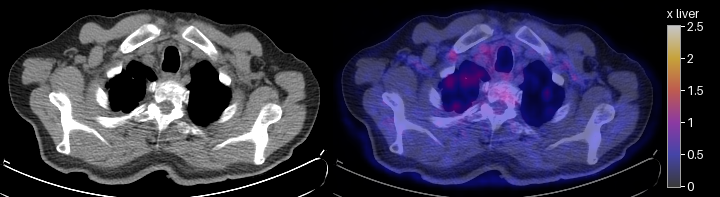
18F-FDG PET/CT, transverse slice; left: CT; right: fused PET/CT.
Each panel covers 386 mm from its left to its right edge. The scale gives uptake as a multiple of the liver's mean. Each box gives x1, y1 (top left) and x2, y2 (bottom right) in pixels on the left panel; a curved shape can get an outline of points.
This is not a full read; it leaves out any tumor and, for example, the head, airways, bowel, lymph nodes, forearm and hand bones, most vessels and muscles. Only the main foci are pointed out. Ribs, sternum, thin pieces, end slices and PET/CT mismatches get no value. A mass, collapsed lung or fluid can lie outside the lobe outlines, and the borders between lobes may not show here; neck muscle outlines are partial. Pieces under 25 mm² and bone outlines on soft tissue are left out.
Level of the thoracic inlet.
Upper lobe of the left lung, x1=187 y1=61 x2=229 y2=125, about 0.4 x liver. Upper lobe of the right lung x1=108 y1=61 x2=156 y2=111: about 0.5 x liver. Left lobe of the thyroid: x1=177 y1=40 x2=188 y2=54. Right lobe of the thyroid at x1=157 y1=40 x2=165 y2=51. Left paraspinal muscles, x1=163 y1=124 x2=184 y2=147, about 0.5 x liver. Right paraspinal muscles, x1=129 y1=122 x2=154 y2=148, about 0.4 x liver. Left clavicle x1=183 y1=27 x2=218 y2=58: about 0.5 x liver. Right clavicle, x1=119 y1=26 x2=158 y2=54, about 0.3 x liver. The left scapula is at outline 269,103 278,105 281,114 267,126 268,142 262,162 255,161 256,145 250,139 239,139 218,146 248,131 261,108, about 0.4 x liver. Right scapula outline 58,90 69,96 75,118 92,128 101,138 88,130 74,128 68,134 68,151 58,150 63,136 61,112 49,96: about 0.5 x liver. Vertebrae (parts of three levels) x1=161 y1=82 x2=183 y2=92 and x1=154 y1=87 x2=182 y2=129 and x1=135 y1=105 x2=156 y2=121 and x1=180 y1=123 x2=188 y2=132: about 0.9 x liver. Right ribs at x1=108 y1=67 x2=120 y2=77 and x1=98 y1=90 x2=107 y2=107 and outline 143,105 146,105 143,111 132,115 115,126 106,125 99,119 100,117 122,117. Left ribs at x1=219 y1=74 x2=230 y2=85 and x1=219 y1=106 x2=234 y2=121 and x1=188 y1=126 x2=200 y2=133.